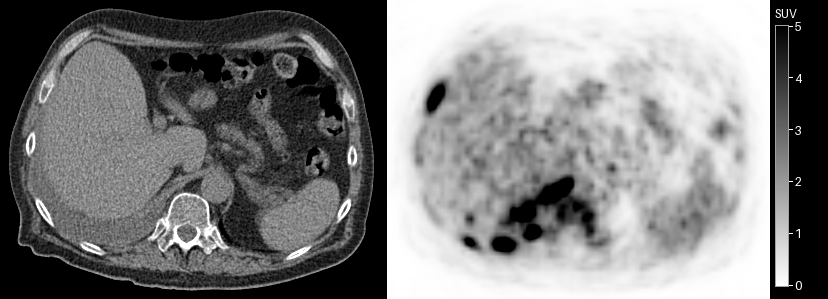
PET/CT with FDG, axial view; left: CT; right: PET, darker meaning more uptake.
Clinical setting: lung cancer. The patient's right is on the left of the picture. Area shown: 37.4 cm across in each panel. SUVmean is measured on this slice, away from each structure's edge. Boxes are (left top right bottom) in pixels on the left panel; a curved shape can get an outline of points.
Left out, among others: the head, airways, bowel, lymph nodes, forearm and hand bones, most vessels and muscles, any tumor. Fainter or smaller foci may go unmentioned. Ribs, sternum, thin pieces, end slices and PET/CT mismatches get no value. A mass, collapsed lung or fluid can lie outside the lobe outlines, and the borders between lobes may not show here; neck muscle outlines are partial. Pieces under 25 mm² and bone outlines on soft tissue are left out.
The slice passes through the abdomen.
Outlined structures:
- Liver: (40 42 206 221) and (165 99 190 123); mean SUV 2.0 outside the focus
- Pancreas: outline 224,122 238,125 242,133 250,134 260,144 263,153 260,167 251,170 253,156 241,144 217,133 216,125 and (256 188 267 200); mean SUV 1.6
- Spleen: (261 179 340 250); mean SUV 2.2
- Stomach with its contents: (188 87 215 109); mean SUV 2.3
- Aorta: (201 173 232 203); mean SUV 1.8
- IVC: (164 154 183 167)
- Portal or splenic vein: (153 114 166 132) and (245 177 255 187)
- Left paraspinal muscles: (190 251 260 273); mean SUV 0.9
- Right paraspinal muscles: (124 245 178 269); mean SUV 1.1
- Vertebra: (157 193 214 254); mean SUV 2.6 outside the focus
- Right ribs: (39 81 50 101) and (27 131 33 153) and (36 197 52 224) and (150 221 164 238) and (80 242 103 253)
- Left ribs: (344 99 353 118) and (348 145 355 164) and (339 199 350 220) and (210 227 227 247) and (287 245 310 258)
An area of increased uptake lies at the edge of the spine, covering (117 176 206 240); peak above the display maximum of SUV 5. There is a focus of increased uptake at the edge of the liver (peak above the display maximum of SUV 5), at (40 83 58 112). There is a focus of increased uptake at the edge of a right rib (peak above the display maximum of SUV 5), at (77 237 89 246).
There is also increased uptake at (104 236 129 252) (peak above the display maximum of SUV 5).